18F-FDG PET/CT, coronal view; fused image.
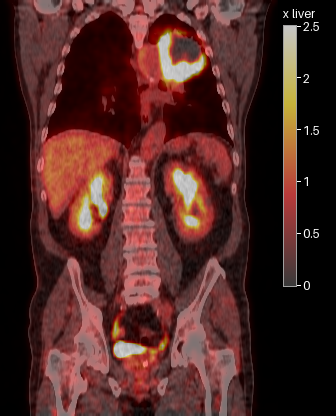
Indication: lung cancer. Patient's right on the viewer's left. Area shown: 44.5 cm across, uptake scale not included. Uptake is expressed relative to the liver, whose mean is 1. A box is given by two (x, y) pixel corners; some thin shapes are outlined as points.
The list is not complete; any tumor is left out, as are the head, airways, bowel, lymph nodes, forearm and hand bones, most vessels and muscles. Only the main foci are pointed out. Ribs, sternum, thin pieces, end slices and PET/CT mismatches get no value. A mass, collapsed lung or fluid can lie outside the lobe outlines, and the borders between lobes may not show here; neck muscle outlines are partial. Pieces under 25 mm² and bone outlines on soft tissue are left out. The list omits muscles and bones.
The plane lies in the middle of the trunk.
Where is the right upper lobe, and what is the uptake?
At (65, 13)-(131, 71); mean uptake 0.3 times the liver's.
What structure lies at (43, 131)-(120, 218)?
Liver, mean uptake on this slice 1.1 times the whole liver's mean.
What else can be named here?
Urinary bladder: (114, 344)-(149, 356); peak over 2.5 x liver, where the scale ends
Aorta: (141, 122)-(166, 162) and (152, 47)-(162, 80); mean uptake 0.7 times the liver's
Left upper lobe: outline (159, 16) (175, 16) (175, 18) (179, 19) (180, 22) (184, 22) (185, 25) (188, 25) (188, 27) (190, 28) (191, 33) (190, 30) (185, 30) (184, 27) (172, 27) (171, 24) (166, 24) (165, 27) (154, 27) (153, 30) (150, 31) (149, 40) (150, 28) (152, 27) (152, 25) (154, 24) (156, 19) (159, 18) and (205, 59)-(211, 71)
Stomach: (165, 138)-(190, 152); mean uptake 0.7 times the liver's
Left lower lobe: (164, 72)-(231, 143); mean uptake 0.3 times the liver's
Left iliac vein: (153, 297)-(170, 324); mean uptake 0.6 times the liver's
Left kidney: (163, 163)-(213, 237); mean uptake 2.1 times the liver's
Spleen: (188, 131)-(231, 177); mean uptake 0.7 times the liver's
Left iliac artery: (167, 303)-(171, 312)
Right lower lobe: (48, 59)-(140, 146); mean uptake 0.3 times the liver's
Right kidney: (69, 169)-(113, 237); mean uptake 1.9 times the liver's
Right adrenal gland: (115, 153)-(121, 165)
Increased uptake in or close to the left kidney lies at (173, 169)-(196, 205) and (185, 216)-(197, 224); highest among them: peak over 2.5 x liver, where the scale ends. On PET there is increased uptake at (79, 197)-(91, 227) and (90, 175)-(106, 215), in or next to the right kidney (highest among them: peak over 2.5 x liver, where the scale ends).
An area of increased uptake lies in the chest, left of the midline, next to the aorta and the left lower lobe, covering (158, 28)-(205, 83); peak over 2.5 x liver, where the scale ends. A focus of increased uptake lies in the chest, left of the midline, next to the left upper lobe, at (176, 31)-(182, 33); peak uptake 1.6 times the liver's mean.
There is increased uptake outside the named organs at (114, 325)-(116, 334) (peak uptake 2.4 times the liver's mean). Uptake is also increased at (161, 344)-(163, 349) (peak uptake 2.4 times the liver's mean).